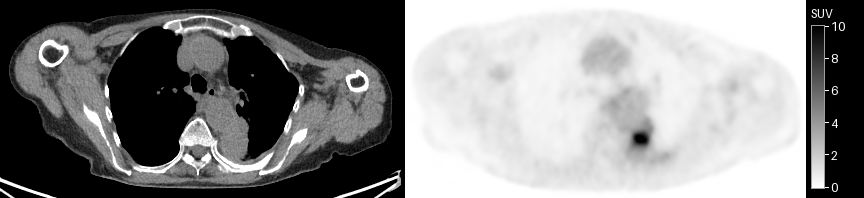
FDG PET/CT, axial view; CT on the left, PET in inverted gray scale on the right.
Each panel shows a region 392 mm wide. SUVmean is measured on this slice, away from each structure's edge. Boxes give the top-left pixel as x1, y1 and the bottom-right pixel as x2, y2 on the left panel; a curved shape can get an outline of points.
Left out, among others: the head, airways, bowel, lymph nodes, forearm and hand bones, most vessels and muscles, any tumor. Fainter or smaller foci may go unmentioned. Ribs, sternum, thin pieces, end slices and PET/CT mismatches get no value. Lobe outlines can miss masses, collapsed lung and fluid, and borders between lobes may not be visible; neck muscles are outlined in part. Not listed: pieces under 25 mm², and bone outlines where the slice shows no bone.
Chest.
[{"structure": "left lower lobe", "location": "x1=227 y1=149 x2=246 y2=160"}, {"structure": "right lower lobe", "location": "x1=122 y1=110 x2=194 y2=165", "uptake": "SUVmean 0.6"}, {"structure": "left upper lobe", "location": "x1=226 y1=36 x2=297 y2=158", "uptake": "SUVmean 0.6"}, {"structure": "right upper lobe", "location": "x1=109 y1=27 x2=194 y2=143", "uptake": "SUVmean 0.5"}, {"structure": "aorta", "location": "x1=206 y1=99 x2=248 y2=149 and x1=192 y1=38 x2=223 y2=71", "uptake": "SUVmean 2.8 away from the focus"}, {"structure": "left deep back muscles", "location": "x1=203 y1=165 x2=223 y2=178"}, {"structure": "right deep back muscles", "location": "x1=173 y1=164 x2=194 y2=177", "uptake": "SUVmean 1.4"}, {"structure": "left humerus", "location": "x1=346 y1=70 x2=368 y2=91", "uptake": "SUVmean 0.5"}, {"structure": "right humerus", "location": "x1=39 y1=40 x2=68 y2=66", "uptake": "SUVmean 0.7"}, {"structure": "left scapula", "location": "x1=260 y1=128 x2=306 y2=174"}, {"structure": "right scapula", "location": "outline 84,105 92,109 98,116 115,161 121,168 129,170 129,174 114,164 104,138 88,117"}, {"structure": "sternum", "location": "x1=178 y1=15 x2=233 y2=34"}, {"structure": "vertebrae (parts of two levels)", "location": "x1=181 y1=119 x2=212 y2=146 and x1=184 y1=154 x2=192 y2=160 and x1=202 y1=154 x2=210 y2=160 and x1=183 y1=158 x2=207 y2=172", "uptake": "SUVmean 1.7"}, {"structure": "right ribs", "location": "x1=120 y1=35 x2=135 y2=55 and x1=105 y1=87 x2=108 y2=97 and x1=106 y1=109 x2=111 y2=121 and x1=114 y1=134 x2=120 y2=146 and outline 180,142 184,149 182,156 166,170 152,172 139,170 135,167 165,165 178,154"}, {"structure": "left ribs", "location": "x1=278 y1=55 x2=288 y2=69 and x1=299 y1=86 x2=303 y2=95 and x1=293 y1=102 x2=298 y2=112 and x1=284 y1=120 x2=290 y2=133 and outline 214,143 222,157 241,166 256,164 271,155 266,163 257,169 231,171 225,169 213,157 211,148"}]
There is a focus of increased uptake in the aorta (peak above SUV 10, the top of the scale), at x1=226 y1=129 x2=244 y2=148.